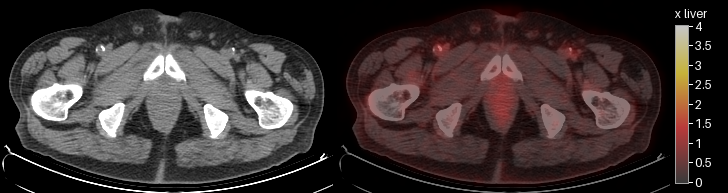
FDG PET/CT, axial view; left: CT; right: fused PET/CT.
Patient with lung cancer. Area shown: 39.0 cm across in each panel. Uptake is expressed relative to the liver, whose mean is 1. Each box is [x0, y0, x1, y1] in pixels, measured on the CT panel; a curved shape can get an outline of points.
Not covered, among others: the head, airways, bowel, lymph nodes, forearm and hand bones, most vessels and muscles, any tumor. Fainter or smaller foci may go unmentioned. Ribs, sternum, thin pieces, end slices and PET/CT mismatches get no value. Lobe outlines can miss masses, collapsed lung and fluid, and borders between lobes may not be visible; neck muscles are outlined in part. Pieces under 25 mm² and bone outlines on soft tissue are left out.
Pelvic level.
[{"structure": "right femoral artery", "location": "[96, 46, 103, 51]"}, {"structure": "left gluteus maximus", "location": "[178, 132, 291, 167]", "uptake": "mean uptake 0.2 times the liver's"}, {"structure": "right gluteus maximus", "location": "[30, 121, 147, 162]", "uptake": "mean uptake 0.3 times the liver's"}, {"structure": "left iliopsoas", "location": "[247, 62, 270, 87]", "uptake": "mean uptake 0.3 times the liver's"}, {"structure": "right iliopsoas", "location": "[61, 56, 84, 78]", "uptake": "mean uptake 0.4 times the liver's"}, {"structure": "left ischium", "location": "[204, 104, 227, 137]", "uptake": "mean uptake 0.4 times the liver's"}, {"structure": "left pubic body", "location": "[166, 54, 185, 81]"}, {"structure": "right ischium", "location": "[99, 103, 123, 137]", "uptake": "mean uptake 0.4 times the liver's"}, {"structure": "right pubic body", "location": "[144, 55, 163, 80]", "uptake": "mean uptake 0.5 times the liver's"}, {"structure": "left femur", "location": "[246, 90, 293, 128]", "uptake": "mean uptake 0.3 times the liver's"}, {"structure": "right femur", "location": "[31, 84, 81, 120]", "uptake": "mean uptake 0.3 times the liver's"}]